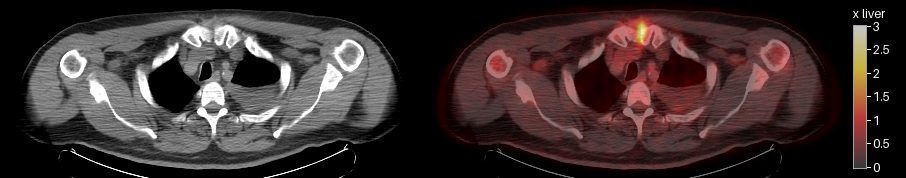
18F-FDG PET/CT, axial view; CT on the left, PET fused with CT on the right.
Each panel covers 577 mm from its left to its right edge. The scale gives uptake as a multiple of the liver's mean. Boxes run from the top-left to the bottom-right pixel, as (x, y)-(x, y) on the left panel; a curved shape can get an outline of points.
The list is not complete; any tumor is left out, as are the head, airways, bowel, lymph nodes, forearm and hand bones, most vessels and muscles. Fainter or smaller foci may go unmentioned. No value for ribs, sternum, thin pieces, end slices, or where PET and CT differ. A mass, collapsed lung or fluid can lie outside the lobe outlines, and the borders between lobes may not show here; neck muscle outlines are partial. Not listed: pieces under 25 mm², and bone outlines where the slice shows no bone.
Lower neck and top of the chest.
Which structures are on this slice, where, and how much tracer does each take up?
Left upper lobe (234, 58)-(277, 85): mean uptake 0.3 times the liver's. The right upper lobe is at (150, 60)-(196, 110), mean uptake 0.2 times the liver's. The left deep back muscles are at (217, 118)-(240, 139), mean uptake 0.3 times the liver's. The right deep back muscles are at (184, 116)-(208, 141), mean uptake 0.3 times the liver's. The left clavicle is at (226, 28)-(241, 47). Right clavicle, (181, 27)-(200, 46), mean uptake 0.7 times the liver's. Left humerus, (332, 39)-(363, 71), mean uptake 0.6 times the liver's. Right humerus, (60, 50)-(86, 77), mean uptake 0.8 times the liver's. Left scapula, outline (328, 64) (340, 72) (341, 78) (332, 89) (321, 93) (316, 103) (305, 115) (307, 116) (275, 136) (276, 130) (285, 123) (289, 124) (298, 117) (294, 116) (300, 116) (314, 103), mean uptake 0.6 times the liver's. Right scapula outline (90, 77) (95, 78) (102, 85) (110, 105) (120, 117) (127, 118) (124, 119) (136, 126) (146, 125) (155, 136) (125, 124) (115, 117) (105, 101) (98, 102) (90, 91) (88, 80): mean uptake 0.5 times the liver's. Sternum at (195, 25)-(230, 43). Vertebrae (parts of three levels), (207, 83)-(218, 86) and (201, 87)-(223, 104) and (199, 108)-(205, 112) and (220, 109)-(225, 111) and outline (198, 110) (213, 116) (226, 111) (216, 120) (213, 135) (210, 123) (204, 116) (198, 113) and (231, 117)-(237, 122), mean uptake 0.8 times the liver's. The right ribs are at outline (176, 44) (176, 49) (172, 56) (161, 65) (153, 67) (155, 59) (159, 56) (165, 55) (169, 48) and (138, 72)-(153, 104). The left ribs are at (245, 37)-(270, 60) and (280, 65)-(289, 91) and (241, 108)-(276, 121).
Focal uptake at the edge of the sternum, at (210, 21)-(219, 44): peak uptake 2.8 times the liver's mean.